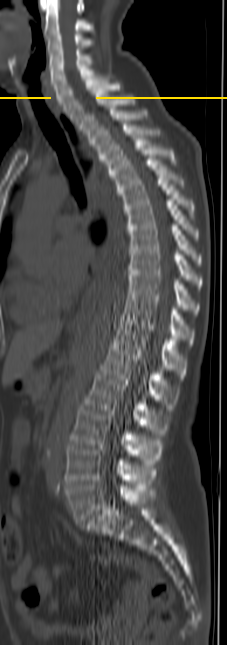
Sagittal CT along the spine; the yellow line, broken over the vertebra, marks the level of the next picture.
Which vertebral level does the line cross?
The slice is at C7.
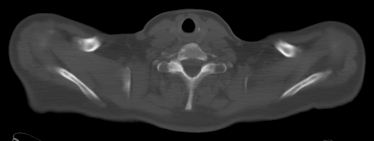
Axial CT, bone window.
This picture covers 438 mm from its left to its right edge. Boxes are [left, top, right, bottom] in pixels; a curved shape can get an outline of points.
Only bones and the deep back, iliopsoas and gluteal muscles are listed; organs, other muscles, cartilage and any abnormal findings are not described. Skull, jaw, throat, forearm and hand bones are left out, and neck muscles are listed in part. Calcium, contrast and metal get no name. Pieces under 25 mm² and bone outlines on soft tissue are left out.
On this slice:
- Part of C6: [183, 43, 196, 48]
- C7 vertebra: [162, 47, 215, 72]
- Part of T1: outline 210,63 222,63 226,69 223,72 204,75 193,87 190,109 186,109 190,89 178,65 192,78 203,66 and [157, 61, 174, 72]
- Left clavicle: [277, 42, 302, 58]
- Right clavicle: [72, 38, 98, 51]
- Left scapula: outline 327,69 331,71 325,78 284,95 295,83 315,72
- Right scapula: outline 48,65 58,65 72,72 95,96 85,93 75,83 49,70 and [41, 30, 52, 57] and [123, 81, 128, 92]
- Left deep back muscles: [196, 78, 217, 103]
- Right deep back muscles: [159, 75, 184, 102]